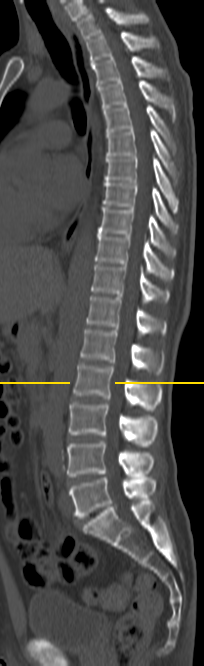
The yellow line on this side view shows where the following axial slice lies.
Level: L2.
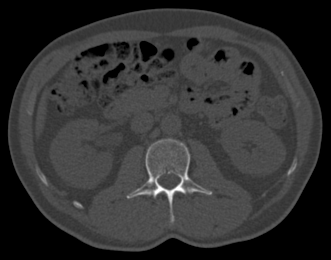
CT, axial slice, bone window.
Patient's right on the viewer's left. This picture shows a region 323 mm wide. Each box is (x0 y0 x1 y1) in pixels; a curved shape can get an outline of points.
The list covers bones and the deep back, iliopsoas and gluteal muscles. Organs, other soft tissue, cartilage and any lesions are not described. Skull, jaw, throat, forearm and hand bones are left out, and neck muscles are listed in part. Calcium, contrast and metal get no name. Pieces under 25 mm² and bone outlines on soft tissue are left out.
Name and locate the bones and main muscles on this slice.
Labeled structures:
L2 vertebra: outline 160,139 175,139 188,148 186,175 211,192 176,191 171,199 172,221 165,192 127,197 149,180 147,148
Left 11th rib: (287 158 296 174)
Right 11th rib: (36 164 46 184)
Right 12th rib: (73 201 82 207)
Left deep back muscles: (176 193 246 234)
Right deep back muscles: (92 199 166 237)
Left psoas: (190 141 219 183)
Right psoas: (118 147 142 186)